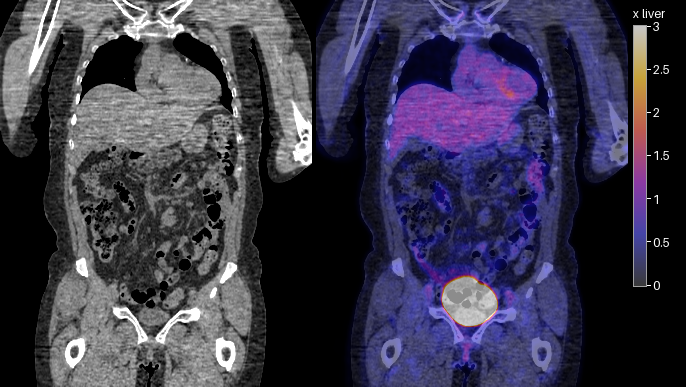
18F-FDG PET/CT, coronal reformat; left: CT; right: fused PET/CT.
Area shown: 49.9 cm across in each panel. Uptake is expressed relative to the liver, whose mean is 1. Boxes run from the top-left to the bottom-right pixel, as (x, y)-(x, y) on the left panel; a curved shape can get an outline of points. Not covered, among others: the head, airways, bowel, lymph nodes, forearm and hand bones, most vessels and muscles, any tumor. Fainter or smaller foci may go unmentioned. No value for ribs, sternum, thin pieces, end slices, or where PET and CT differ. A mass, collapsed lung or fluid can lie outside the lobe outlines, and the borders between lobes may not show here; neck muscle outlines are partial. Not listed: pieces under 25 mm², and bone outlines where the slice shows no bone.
The plane lies in the front part of the trunk.
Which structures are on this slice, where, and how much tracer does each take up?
Outlined structures:
Bladder: (138, 308)-(168, 324); peak above the display maximum of 3 x liver
Gallbladder: (93, 144)-(106, 153)
Liver: (73, 85)-(198, 166); here 1.0 times the whole liver's mean
Middle lobe of the right lung: (81, 63)-(134, 96); about 0.2 x liver
Upper lobe of the left lung: outline (182, 35) (187, 35) (196, 43) (205, 45) (221, 64) (221, 72) (231, 97) (230, 110) (222, 105) (222, 85) (216, 76) (175, 49) (175, 40); about 0.2 x liver
Upper lobe of the right lung: (91, 38)-(141, 68); about 0.2 x liver
Pancreas: (154, 151)-(179, 166) and (147, 163)-(153, 169)
Stomach with its contents: (180, 125)-(207, 154) and (138, 154)-(153, 162); about 0.6 x liver
Heart muscle: outline (191, 66) (204, 67) (217, 79) (218, 93) (211, 102) (197, 105) (185, 97) (179, 87) (178, 78) (180, 73) (185, 67); about 1.2 x liver
Right atrium: (135, 67)-(157, 97); about 0.8 x liver
Left ventricle: (188, 70)-(213, 100); about 0.9 x liver
Right ventricle: (159, 62)-(198, 107); about 0.9 x liver
Aorta: (142, 47)-(159, 75); about 0.9 x liver
Left external iliac or femoral artery: (190, 289)-(195, 295)
Right iliac or femoral artery: (110, 283)-(116, 291)
Left external iliac or femoral vein: (188, 293)-(192, 304)
Right external iliac or femoral vein: (112, 290)-(118, 301)
Pulmonary artery: (162, 54)-(178, 63); about 0.9 x liver
Left gluteus medius: (227, 281)-(248, 308); about 0.3 x liver
Right gluteus medius: (56, 283)-(67, 302)
Left gluteus minimus: (220, 286)-(231, 313)
Left iliopsoas muscle: outline (220, 268) (224, 270) (222, 278) (211, 289) (208, 304) (204, 308) (200, 308) (193, 301) (195, 293) and (208, 320)-(221, 345); about 0.4 x liver
Right iliopsoas muscle: (88, 270)-(112, 305) and (83, 317)-(96, 339); about 0.4 x liver
Left acetabulum and pubis: outline (193, 306) (199, 309) (199, 316) (190, 321) (175, 321) (168, 327) (164, 343) (157, 342) (155, 337) (167, 322) (181, 309) (190, 309); about 0.6 x liver
Left iliac bone: (220, 262)-(236, 282) and (210, 287)-(215, 298); about 0.5 x liver
Right pelvic bone: outline (112, 306) (118, 306) (119, 308) (126, 306) (140, 325) (140, 329) (146, 339) (136, 343) (138, 334) (136, 333) (135, 325) (126, 317) (119, 319) (115, 316) (112, 313); about 0.6 x liver
Right iliac bone: (76, 257)-(87, 278); about 0.6 x liver
Left clavicle: (158, 0)-(191, 22); about 0.4 x liver
Right clavicle: (113, 0)-(146, 24); about 0.4 x liver
Left femur: (216, 337)-(234, 370); about 0.3 x liver
Right femur: (65, 337)-(84, 367); about 0.3 x liver
Left humerus: (292, 103)-(311, 153); about 0.2 x liver
Right humerus: outline (48, 0) (59, 0) (59, 2) (47, 39) (39, 58) (29, 74) (32, 51); about 0.3 x liver
Sternum: (137, 19)-(167, 37)
Right ribs: (124, 25)-(128, 33) and (110, 34)-(116, 37) and (92, 45)-(96, 50) and (82, 60)-(88, 66) and (77, 75)-(81, 83) and (76, 94)-(79, 103) and (71, 114)-(75, 124) and (69, 139)-(72, 147)
Left ribs: (178, 23)-(182, 31) and (191, 34)-(196, 37) and (211, 45)-(215, 50) and (221, 57)-(225, 63) and (226, 72)-(229, 80) and (232, 88)-(235, 96) and (233, 107)-(236, 116) and (237, 133)-(240, 140)
Increased uptake in or close to the bladder lies at (126, 276)-(181, 326); peak above the display maximum of 3 x liver. The bladder's uptake reaches beyond its CT outline.